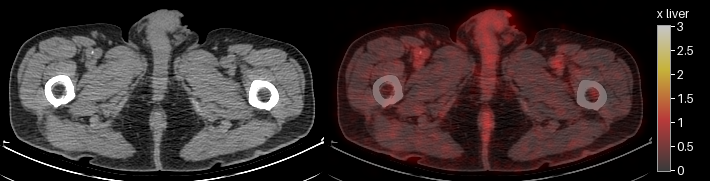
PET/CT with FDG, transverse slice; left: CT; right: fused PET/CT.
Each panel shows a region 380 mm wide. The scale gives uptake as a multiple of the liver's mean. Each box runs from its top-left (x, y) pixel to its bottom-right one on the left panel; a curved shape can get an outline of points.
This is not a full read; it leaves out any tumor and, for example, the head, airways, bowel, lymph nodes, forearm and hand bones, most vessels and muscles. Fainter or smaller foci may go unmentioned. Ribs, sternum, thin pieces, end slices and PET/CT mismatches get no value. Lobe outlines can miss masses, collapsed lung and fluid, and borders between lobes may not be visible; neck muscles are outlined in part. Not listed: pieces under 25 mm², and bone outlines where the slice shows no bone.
Upper thighs.
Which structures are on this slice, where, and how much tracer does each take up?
| Structure | Location | Uptake |
|---|---|---|
| left gluteus maximus | (183, 121) to (274, 159) | about 0.3 x liver |
| right gluteus maximus | (42, 119) to (130, 156) | about 0.3 x liver |
| left femur | (248, 80) to (278, 109) | about 0.3 x liver |
| right femur | (44, 75) to (74, 106) | about 0.3 x liver |